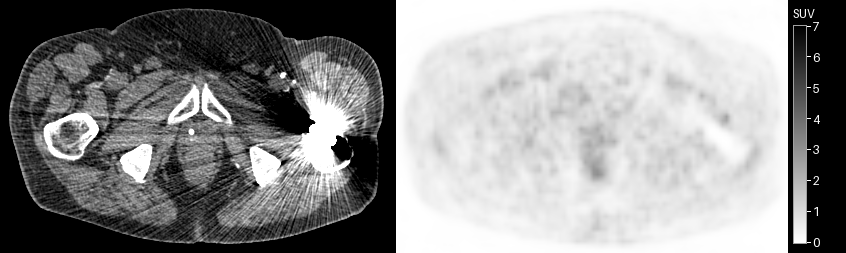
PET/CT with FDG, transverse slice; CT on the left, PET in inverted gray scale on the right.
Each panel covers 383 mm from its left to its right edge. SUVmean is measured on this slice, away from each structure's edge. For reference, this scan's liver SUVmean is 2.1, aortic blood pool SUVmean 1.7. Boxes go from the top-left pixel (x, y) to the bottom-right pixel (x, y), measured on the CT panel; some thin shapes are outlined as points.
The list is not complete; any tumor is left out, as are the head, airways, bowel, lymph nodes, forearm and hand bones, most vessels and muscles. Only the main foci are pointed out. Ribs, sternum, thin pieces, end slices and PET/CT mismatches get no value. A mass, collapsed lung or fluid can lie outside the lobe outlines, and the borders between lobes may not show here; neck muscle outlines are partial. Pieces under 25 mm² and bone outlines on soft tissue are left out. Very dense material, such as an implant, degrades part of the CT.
The slice passes through the pelvis.
| Structure | Location | Uptake |
|---|---|---|
| left gluteus maximus | (221, 180) to (325, 227) | SUVmean 0.7 |
| right gluteus maximus | (53, 163) to (174, 222) | SUVmean 0.6 |
| right iliopsoas | (84, 91) to (104, 115) | SUVmean 1.1 |
| left hip bone | (250, 147) to (279, 186) | SUVmean 1.1 |
| left pubic bone | (202, 84) to (232, 127) | SUVmean 1.3 |
| right ischium | (121, 144) to (152, 183) | SUVmean 1.0 |
| right pubic bone | (167, 85) to (198, 126) | SUVmean 1.3 |
| left femur | (302, 114) to (347, 173) | SUVmean 0.6 |
| right femur | (42, 112) to (98, 159) | SUVmean 0.7 |